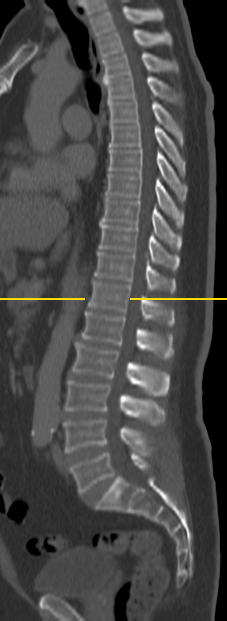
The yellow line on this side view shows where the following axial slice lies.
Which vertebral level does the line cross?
The line runs through the body of T12.
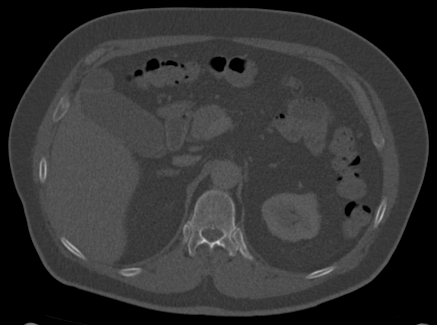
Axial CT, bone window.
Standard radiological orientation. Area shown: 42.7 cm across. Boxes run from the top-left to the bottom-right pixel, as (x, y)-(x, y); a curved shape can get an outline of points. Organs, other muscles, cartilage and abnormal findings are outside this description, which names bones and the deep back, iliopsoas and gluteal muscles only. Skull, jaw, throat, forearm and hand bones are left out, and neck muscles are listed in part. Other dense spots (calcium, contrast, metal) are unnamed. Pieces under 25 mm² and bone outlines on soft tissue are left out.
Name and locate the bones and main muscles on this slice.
Labeled structures:
T12 vertebra: (188, 190)-(237, 255)
Left 9th rib: (375, 143)-(382, 147)
Left 10th rib: (375, 197)-(385, 226)
Left 11th rib: (306, 267)-(336, 278)
Left 12th rib: (233, 229)-(253, 259)
Right 8th rib: (54, 99)-(68, 119)
Right 9th rib: (40, 157)-(45, 181)
Right 10th rib: (60, 237)-(84, 258)
Right 11th rib: (118, 268)-(140, 275)
Right 12th rib: (183, 225)-(190, 242)
Left deep back muscles: (215, 253)-(293, 295)
Right deep back muscles: (140, 253)-(204, 289)